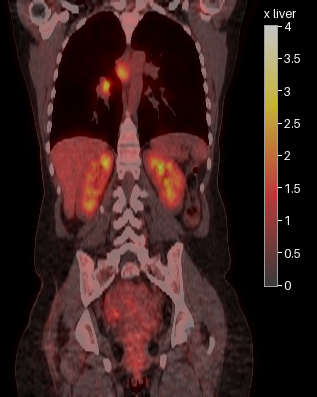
18F-FDG PET/CT, coronal slice; fused image.
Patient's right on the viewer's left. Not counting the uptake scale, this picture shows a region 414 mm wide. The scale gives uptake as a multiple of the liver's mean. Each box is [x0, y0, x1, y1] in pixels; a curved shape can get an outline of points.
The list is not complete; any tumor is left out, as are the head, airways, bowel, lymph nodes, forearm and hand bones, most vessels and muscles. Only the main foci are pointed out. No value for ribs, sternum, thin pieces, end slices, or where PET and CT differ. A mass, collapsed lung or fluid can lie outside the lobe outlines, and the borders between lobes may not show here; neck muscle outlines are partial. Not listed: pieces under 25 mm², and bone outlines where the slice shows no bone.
The plane lies in the back part of the trunk.
Left kidney [143, 150, 184, 215]: about 1.5 x liver. The right kidney is at [76, 150, 112, 221], about 1.7 x liver. The liver is at [52, 138, 106, 218], mean uptake on this slice 1.1 times the whole liver's mean. Lower lobe of the left lung, [138, 78, 208, 146] and [143, 84, 146, 87], about 0.3 x liver. Lower lobe of the right lung, [50, 66, 121, 149], about 0.2 x liver. The upper lobe of the left lung is at [132, 13, 202, 83], about 0.2 x liver. The upper lobe of the right lung is at [59, 13, 124, 77], about 0.2 x liver. Pancreas at [180, 153, 186, 158]. The spleen is at [150, 134, 206, 158], about 0.7 x liver. Aorta [129, 50, 145, 112]: about 0.7 x liver. The pulmonary artery is at [144, 66, 156, 74]. Left paraspinal muscles at [141, 209, 165, 240]. The right paraspinal muscles are at [93, 216, 115, 252], about 0.3 x liver. The left gluteus maximus is at [206, 284, 224, 340] and [204, 369, 217, 396], about 0.3 x liver. Right gluteus maximus: [43, 294, 60, 355]. Left gluteus medius, [182, 253, 210, 327], about 0.3 x liver. The right gluteus medius is at [61, 259, 79, 312], about 0.3 x liver. The left gluteus minimus is at [191, 306, 196, 315]. The left iliac bone and acetabulum are at [163, 244, 193, 346], about 0.6 x liver. The left ischiopubic ramus is at [159, 353, 165, 368]. Right iliac bone [76, 253, 97, 305]: about 0.7 x liver. Right iliac bone, acetabulum and ischium [75, 309, 98, 352]: about 0.6 x liver. The right ischiopubic ramus is at [104, 359, 110, 371]. Sacrum, [121, 253, 167, 287] and [92, 256, 118, 293], about 0.6 x liver. The left clavicle is at [170, 0, 178, 8]. Right clavicle: [63, 3, 77, 12]. Left femur at [209, 338, 213, 352] and [188, 328, 191, 333]. The left humerus is at [200, 0, 224, 15], about 0.3 x liver. Right humerus, [29, 0, 50, 24], about 0.2 x liver. Left scapula: [201, 13, 210, 21] and [183, 0, 187, 8]. The right scapula is at [40, 9, 68, 40], about 0.6 x liver. Vertebrae (parts of 12 levels) [120, 0, 123, 2] and [136, 0, 142, 2] and [109, 0, 124, 8] and outline 144,0 152,0 151,5 146,5 145,8 138,8 137,15 127,15 127,13 134,12 136,3 143,3 and [121, 13, 137, 27] and [124, 28, 132, 40] and [121, 119, 134, 130] and [118, 131, 139, 146] and [116, 147, 139, 162] and [117, 163, 139, 177] and [130, 184, 146, 208] and [113, 188, 124, 208] and [113, 200, 118, 212] and [138, 200, 142, 208] and [101, 206, 103, 212] and [116, 209, 139, 227] and [113, 222, 115, 227] and [115, 228, 143, 246] and [111, 244, 143, 255]: about 0.8 x liver. Right ribs at [114, 13, 118, 15] and [77, 19, 85, 27] and [62, 38, 67, 49] and [56, 53, 60, 65] and [53, 69, 57, 80] and [51, 88, 55, 99] and [48, 106, 52, 115] and [48, 122, 50, 133] and [46, 141, 49, 152] and [50, 163, 52, 174] and [57, 188, 59, 193]. The left ribs are at [151, 3, 163, 15] and [184, 25, 190, 33] and [195, 44, 199, 52] and [200, 53, 203, 65] and [202, 69, 205, 77] and [203, 84, 207, 93] and [206, 100, 210, 108] and [206, 116, 210, 124] and [209, 134, 211, 143] and [207, 159, 210, 168] and [200, 184, 203, 190].
Increased uptake in or close to the left kidney lies at [151, 159, 164, 174], [163, 178, 172, 199] and [168, 163, 171, 168]; brightest of these: up to 3.3 x liver. Increased uptake in or close to the right kidney lies at [85, 200, 93, 208], [87, 188, 93, 193] and [101, 156, 109, 168]; brightest of these: up to 2.6 x liver.
There is a focus of increased uptake in the chest, right of the midline (up to 2.7 x liver), at [102, 78, 112, 93]. A focus of increased uptake lies in the chest, near the midline, next to the lower lobe of the right lung and the aorta, at [116, 63, 128, 80]; up to 2.5 x liver.